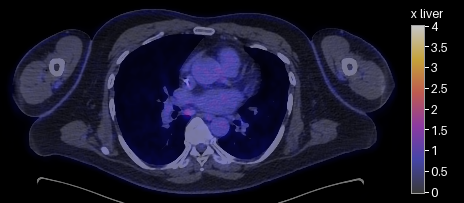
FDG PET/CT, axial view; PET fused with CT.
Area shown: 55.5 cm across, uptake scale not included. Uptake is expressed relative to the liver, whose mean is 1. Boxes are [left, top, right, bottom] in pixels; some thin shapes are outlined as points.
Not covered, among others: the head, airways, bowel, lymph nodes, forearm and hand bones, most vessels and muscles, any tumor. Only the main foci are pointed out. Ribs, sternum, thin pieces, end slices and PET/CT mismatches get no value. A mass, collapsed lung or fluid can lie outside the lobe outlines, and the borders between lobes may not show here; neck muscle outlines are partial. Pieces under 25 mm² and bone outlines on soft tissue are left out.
Chest.
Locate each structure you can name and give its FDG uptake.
The left lower lobe is at [218, 123, 273, 157], mean uptake 0.3 times the liver's. Right lower lobe [117, 109, 189, 164]: mean uptake 0.3 times the liver's. The right middle lobe is at [115, 59, 181, 113], mean uptake 0.2 times the liver's. The left upper lobe is at [239, 48, 288, 134], mean uptake 0.2 times the liver's. Right upper lobe, outline 187,36 200,39 182,62 160,58 142,61 131,67 114,87 120,65 129,55 161,39, mean uptake 0.2 times the liver's. Left atrium, [197, 90, 236, 110], mean uptake 0.9 times the liver's. Right atrium: [182, 59, 193, 73]. Aorta, [191, 57, 217, 84] and [209, 118, 228, 137], mean uptake 0.9 times the liver's. Junction of the right ventricular outflow tract and the main pulmonary artery [218, 48, 239, 75]: mean uptake 0.9 times the liver's. Left deep back muscles [205, 160, 230, 171]: mean uptake 0.3 times the liver's. Right deep back muscles [174, 161, 198, 175]: mean uptake 0.3 times the liver's. The left humerus is at [341, 58, 357, 75], mean uptake 0.2 times the liver's. Right humerus, [49, 58, 64, 75], mean uptake 0.2 times the liver's. Right scapula at [102, 147, 108, 153]. Sternum: [194, 26, 213, 34]. Vertebrae (parts of two levels), [187, 120, 209, 142] and [203, 146, 213, 154] and [191, 148, 198, 154] and [213, 154, 225, 163] and [197, 157, 206, 165] and [180, 158, 188, 166], mean uptake 0.4 times the liver's. Right ribs: [142, 32, 162, 43] and [117, 51, 128, 63] and [108, 74, 114, 87] and [109, 99, 114, 119] and outline 119,135 141,163 153,168 142,167 132,160 123,145 120,143 and outline 185,141 190,145 187,155 178,166 168,167 168,164 173,162 184,151 186,147. Left ribs at [251, 44, 265, 49] and [277, 53, 288, 63] and [289, 72, 294, 84] and [287, 94, 292, 114] and outline 283,126 282,136 273,150 264,159 248,163 260,159 270,148 279,130 and outline 214,138 215,143 222,150 233,157 235,160 234,161 227,162 218,154 211,144.